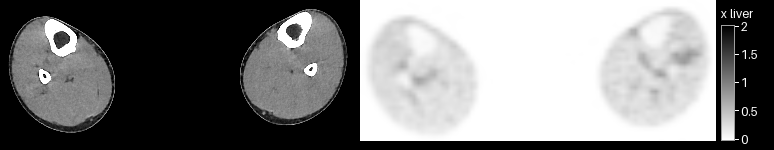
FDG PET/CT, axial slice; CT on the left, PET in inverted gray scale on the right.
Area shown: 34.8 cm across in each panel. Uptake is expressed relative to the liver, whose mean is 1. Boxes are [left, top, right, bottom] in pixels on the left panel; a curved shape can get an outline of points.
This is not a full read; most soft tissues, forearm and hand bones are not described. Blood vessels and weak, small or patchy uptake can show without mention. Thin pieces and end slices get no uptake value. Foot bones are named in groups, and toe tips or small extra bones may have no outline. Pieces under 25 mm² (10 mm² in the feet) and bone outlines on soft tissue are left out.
The slice passes through the lower legs.
| Structure | Location | Uptake |
|---|---|---|
| left fibula | [305, 62, 317, 76] | - |
| right fibula | [38, 68, 50, 84] | - |
| left tibia | [278, 11, 312, 47] | mean uptake 0.1 times the liver's |
| right tibia | [44, 19, 77, 56] | mean uptake 0.1 times the liver's |